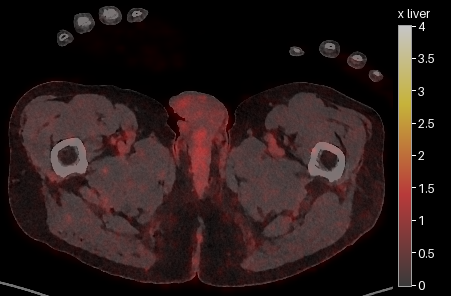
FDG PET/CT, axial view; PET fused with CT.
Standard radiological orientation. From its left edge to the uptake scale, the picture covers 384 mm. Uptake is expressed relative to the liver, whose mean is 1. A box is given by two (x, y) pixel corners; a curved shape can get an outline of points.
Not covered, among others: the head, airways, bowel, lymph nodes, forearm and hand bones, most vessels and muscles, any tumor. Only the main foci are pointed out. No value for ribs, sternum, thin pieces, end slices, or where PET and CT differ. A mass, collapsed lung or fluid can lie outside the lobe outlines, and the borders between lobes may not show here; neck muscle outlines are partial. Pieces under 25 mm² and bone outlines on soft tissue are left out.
Level of the upper thighs, below the pelvic bones.
Left gluteus maximus, (248, 194)-(349, 268), about 0.2 x liver. Right gluteus maximus, (48, 195)-(150, 265), about 0.3 x liver. Left femur, (309, 140)-(345, 181), about 0.2 x liver. The right femur is at (51, 137)-(87, 176), about 0.2 x liver.